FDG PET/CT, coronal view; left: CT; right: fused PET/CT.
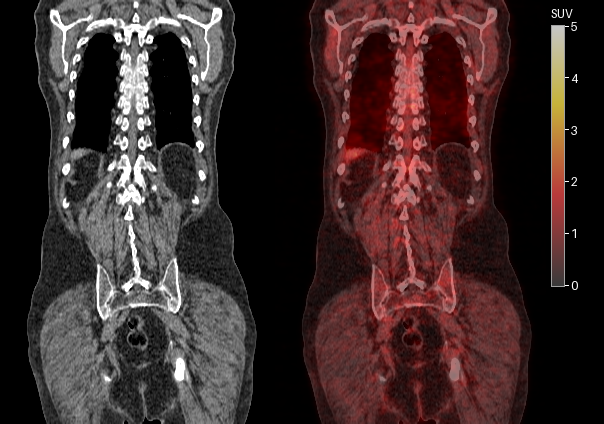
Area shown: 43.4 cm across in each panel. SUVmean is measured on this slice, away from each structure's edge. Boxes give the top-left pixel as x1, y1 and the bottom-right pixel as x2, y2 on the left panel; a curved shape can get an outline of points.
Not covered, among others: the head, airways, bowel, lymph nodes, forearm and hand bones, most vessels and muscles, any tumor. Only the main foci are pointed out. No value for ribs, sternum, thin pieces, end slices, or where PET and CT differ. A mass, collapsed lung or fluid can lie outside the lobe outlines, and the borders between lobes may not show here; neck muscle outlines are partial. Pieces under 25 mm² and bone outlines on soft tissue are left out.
The plane lies in the back part of the trunk.
Structures:
- Liver: x1=72 y1=150 x2=84 y2=157
- Left lower lobe: x1=149 y1=54 x2=193 y2=147; SUVmean about 0.8
- Right lower lobe: x1=71 y1=54 x2=117 y2=151; SUVmean about 0.8
- Left upper lobe: x1=152 y1=32 x2=186 y2=70; SUVmean about 0.7
- Right upper lobe: x1=82 y1=34 x2=116 y2=68; SUVmean about 0.6
- Left deep back muscles: x1=135 y1=191 x2=175 y2=279 and x1=138 y1=0 x2=158 y2=22; SUVmean about 0.8
- Right deep back muscles: x1=85 y1=195 x2=130 y2=280 and x1=110 y1=0 x2=132 y2=22; SUVmean about 0.9
- Left gluteus maximus: x1=192 y1=278 x2=242 y2=419; SUVmean about 0.7
- Right gluteus maximus: x1=41 y1=281 x2=102 y2=423; SUVmean about 0.6
- Left gluteus medius: x1=184 y1=274 x2=186 y2=279
- Left ilium: x1=161 y1=257 x2=180 y2=312; SUVmean about 1.2
- Left ischium: x1=173 y1=356 x2=184 y2=382; SUVmean about 0.7
- Left hip bone: x1=171 y1=341 x2=172 y2=348
- Right ilium: x1=96 y1=265 x2=111 y2=318; SUVmean about 1.1
- Right ischium: x1=103 y1=373 x2=109 y2=382
- Sacrum: x1=108 y1=276 x2=168 y2=314; SUVmean about 1.1
- Left scapula: outline 214,8 221,9 221,14 218,22 211,25 207,30 208,67 203,78 201,78 201,71 206,68 207,63 204,28 197,23 192,23 185,18 179,17 180,15 186,15 198,23 206,24 210,22; SUVmean about 0.9
- Right scapula: outline 51,9 55,9 57,11 59,20 63,24 70,24 73,21 77,21 78,19 84,19 85,17 89,16 89,13 91,13 91,18 89,20 85,20 84,22 74,23 65,32 62,55 65,61 67,62 66,72 64,70 64,64 62,59 62,41 63,40 63,36 60,28 57,27 54,23 51,22 50,18; SUVmean about 0.9
- Vertebrae (parts of 16 levels): x1=133 y1=2 x2=137 y2=7 and x1=132 y1=13 x2=138 y2=22 and x1=114 y1=19 x2=156 y2=35 and x1=125 y1=34 x2=130 y2=46 and x1=138 y1=34 x2=144 y2=46 and x1=124 y1=54 x2=131 y2=68 and x1=133 y1=54 x2=144 y2=68 and x1=123 y1=69 x2=144 y2=85 and x1=122 y1=86 x2=144 y2=100 and x1=122 y1=101 x2=130 y2=113 and x1=135 y1=103 x2=142 y2=113 and x1=122 y1=118 x2=128 y2=130 and x1=137 y1=118 x2=142 y2=130 and x1=121 y1=137 x2=127 y2=149 and x1=138 y1=139 x2=144 y2=149 and x1=117 y1=156 x2=130 y2=179 and x1=134 y1=156 x2=145 y2=183 and x1=117 y1=174 x2=140 y2=203 and x1=139 y1=174 x2=145 y2=188 and x1=107 y1=182 x2=111 y2=187 and x1=151 y1=186 x2=155 y2=190 and x1=115 y1=193 x2=120 y2=203 and x1=142 y1=197 x2=144 y2=202 and x1=124 y1=204 x2=132 y2=219 and x1=129 y1=225 x2=134 y2=241 and x1=131 y1=244 x2=136 y2=260 and x1=134 y1=261 x2=139 y2=275; SUVmean about 1.4
- Right ribs: x1=85 y1=19 x2=112 y2=31 and x1=114 y1=32 x2=122 y2=40 and x1=77 y1=38 x2=86 y2=48 and x1=120 y1=49 x2=124 y2=59 and x1=72 y1=54 x2=79 y2=65 and x1=120 y1=66 x2=123 y2=74 and x1=70 y1=71 x2=75 y2=82 and x1=120 y1=83 x2=122 y2=91 and x1=69 y1=90 x2=73 y2=100 and x1=118 y1=98 x2=122 y2=108 and x1=67 y1=113 x2=72 y2=123 and x1=116 y1=116 x2=120 y2=125 and x1=114 y1=135 x2=119 y2=143 and x1=63 y1=137 x2=67 y2=147 and x1=108 y1=161 x2=115 y2=170 and x1=62 y1=163 x2=69 y2=175 and x1=63 y1=199 x2=67 y2=207
- Left ribs: x1=157 y1=17 x2=180 y2=25 and x1=145 y1=36 x2=152 y2=42 and x1=182 y1=38 x2=189 y2=48 and x1=143 y1=49 x2=147 y2=61 and x1=189 y1=56 x2=194 y2=67 and x1=143 y1=66 x2=147 y2=74 and x1=192 y1=75 x2=197 y2=85 and x1=144 y1=83 x2=147 y2=91 and x1=193 y1=94 x2=198 y2=104 and x1=143 y1=98 x2=147 y2=108 and x1=194 y1=116 x2=200 y2=127 and x1=144 y1=116 x2=149 y2=125 and x1=145 y1=137 x2=150 y2=145 and x1=196 y1=141 x2=203 y2=153 and x1=148 y1=163 x2=155 y2=170 and x1=198 y1=171 x2=205 y2=181 and x1=192 y1=197 x2=198 y2=203